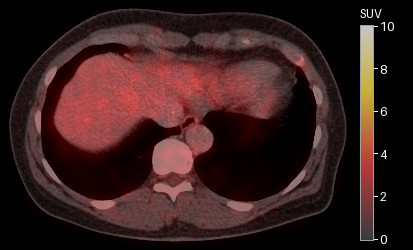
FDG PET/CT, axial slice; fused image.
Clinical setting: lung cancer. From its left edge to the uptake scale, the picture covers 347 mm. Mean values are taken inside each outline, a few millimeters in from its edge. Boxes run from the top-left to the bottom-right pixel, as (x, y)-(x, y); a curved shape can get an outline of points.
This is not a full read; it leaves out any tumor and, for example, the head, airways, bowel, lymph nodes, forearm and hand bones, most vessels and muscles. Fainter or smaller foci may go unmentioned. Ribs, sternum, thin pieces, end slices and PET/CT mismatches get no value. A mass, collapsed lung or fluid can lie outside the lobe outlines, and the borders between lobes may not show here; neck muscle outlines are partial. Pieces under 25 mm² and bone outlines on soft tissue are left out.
Level of the lung bases and upper abdomen.
| Structure | Location | Uptake |
|---|---|---|
| liver | (53, 52)-(203, 149) | SUVmean 2.7 |
| left lower lobe | (195, 81)-(314, 200) | SUVmean 0.3 |
| right lower lobe | outline (86, 49) (94, 52) (84, 57) (60, 86) (49, 116) (52, 129) (67, 146) (84, 158) (99, 158) (119, 149) (144, 127) (179, 127) (180, 130) (154, 144) (151, 166) (139, 185) (109, 199) (84, 196) (63, 182) (47, 162) (43, 149) (41, 113) (50, 83) (64, 64) | SUVmean 0.6 |
| right middle lobe | (89, 44)-(126, 51) | - |
| left upper lobe | (298, 70)-(305, 80) | - |
| myocardium | (258, 80)-(276, 100) | - |
| right ventricle | (215, 61)-(274, 95) | SUVmean 1.4 |
| aorta | (186, 124)-(213, 152) | SUVmean 1.6 |
| inferior vena cava | (150, 104)-(182, 126) | SUVmean 2.0 |
| left deep back muscles | (178, 193)-(234, 225) | SUVmean 1.0 |
| right deep back muscles | (110, 193)-(169, 226) | SUVmean 1.0 |
| vertebra | (152, 140)-(193, 174) and (154, 183)-(191, 200) | - |
| right ribs | (46, 67)-(56, 85) and (35, 112)-(40, 129) and (43, 160)-(59, 182) and (92, 201)-(113, 208) | - |
| left ribs | (314, 86)-(320, 103) and (314, 126)-(320, 145) and (284, 170)-(305, 192) and (229, 203)-(251, 209) | - |